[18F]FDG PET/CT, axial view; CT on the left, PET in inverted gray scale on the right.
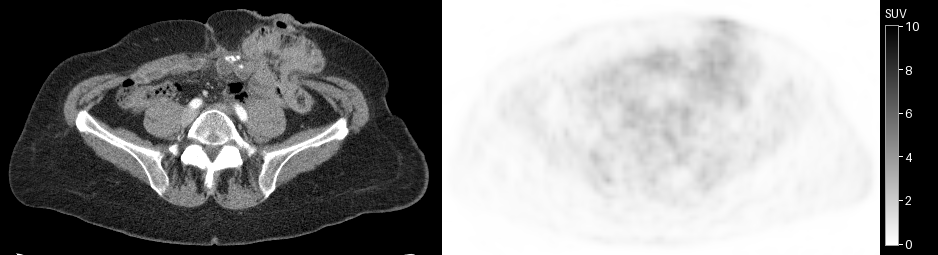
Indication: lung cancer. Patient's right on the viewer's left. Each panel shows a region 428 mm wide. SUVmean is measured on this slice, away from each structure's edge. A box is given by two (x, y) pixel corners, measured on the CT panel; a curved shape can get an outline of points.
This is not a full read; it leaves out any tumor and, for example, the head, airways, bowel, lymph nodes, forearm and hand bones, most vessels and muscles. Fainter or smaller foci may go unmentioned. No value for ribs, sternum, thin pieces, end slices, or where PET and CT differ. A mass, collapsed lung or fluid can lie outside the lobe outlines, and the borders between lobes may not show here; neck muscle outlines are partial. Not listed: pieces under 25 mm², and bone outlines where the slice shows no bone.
Lower abdomen, at the iliac crests.
[{"structure": "left iliac artery", "location": "(235, 104)-(247, 121)"}, {"structure": "right iliac artery", "location": "(189, 98)-(200, 108)"}, {"structure": "left iliac vein", "location": "(214, 102)-(234, 115)"}, {"structure": "right iliac vein", "location": "(183, 109)-(196, 123)"}, {"structure": "left deep back muscles", "location": "(218, 173)-(257, 208)", "uptake": "SUVmean about 0.7"}, {"structure": "right deep back muscles", "location": "(169, 166)-(205, 205)", "uptake": "SUVmean about 0.8"}, {"structure": "left gluteus medius", "location": "(278, 141)-(340, 183)", "uptake": "SUVmean about 0.8"}, {"structure": "right gluteus medius", "location": "outline (83, 135) (96, 136) (128, 153) (142, 167) (145, 177) (140, 180) (92, 151) (81, 140)", "uptake": "SUVmean about 0.8"}, {"structure": "left psoas", "location": "(246, 101)-(283, 138)", "uptake": "SUVmean about 1.1"}, {"structure": "left iliacus", "location": "(274, 129)-(313, 148)"}, {"structure": "right psoas", "location": "(144, 99)-(183, 135)", "uptake": "SUVmean about 1.1"}, {"structure": "right iliacus", "location": "(107, 127)-(147, 143)"}, {"structure": "left ilium", "location": "outline (340, 118) (345, 119) (347, 134) (291, 155) (277, 172) (273, 191) (264, 197) (258, 178) (266, 153) (307, 141) (325, 132)", "uptake": "SUVmean about 1.2"}, {"structure": "right ilium", "location": "outline (80, 110) (85, 110) (112, 135) (159, 152) (160, 166) (168, 178) (162, 195) (152, 188) (143, 166) (130, 152) (93, 132) (78, 129) (75, 118)", "uptake": "SUVmean about 1.2"}, {"structure": "sacrum", "location": "(169, 144)-(177, 154) and (184, 147)-(193, 152) and (248, 147)-(254, 155)"}, {"structure": "vertebra", "location": "(189, 110)-(247, 146) and outline (198, 150) (205, 155) (209, 164) (213, 164) (221, 152) (227, 152) (236, 165) (227, 168) (214, 166) (208, 183) (206, 179) (211, 168) (208, 163) (202, 168) (186, 163) (186, 158)", "uptake": "SUVmean about 1.8"}]